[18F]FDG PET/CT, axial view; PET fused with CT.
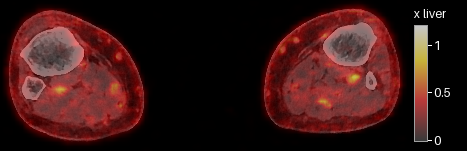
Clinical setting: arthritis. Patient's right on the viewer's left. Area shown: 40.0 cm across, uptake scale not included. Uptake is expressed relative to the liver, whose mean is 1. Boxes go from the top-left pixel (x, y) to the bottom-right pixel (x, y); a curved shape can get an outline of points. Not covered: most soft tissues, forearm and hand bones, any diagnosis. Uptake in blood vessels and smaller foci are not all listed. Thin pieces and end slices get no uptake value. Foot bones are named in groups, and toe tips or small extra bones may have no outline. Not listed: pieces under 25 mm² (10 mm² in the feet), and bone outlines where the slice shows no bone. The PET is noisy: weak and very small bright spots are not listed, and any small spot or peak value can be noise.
Level of the knees.
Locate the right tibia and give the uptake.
At (21, 28) to (83, 76); mean uptake 0.1 times the liver's.
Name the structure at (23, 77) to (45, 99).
Right fibula, mean uptake 0.1 times the liver's.
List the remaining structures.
Left fibula: (365, 72) to (376, 88)
Left tibia: (324, 21) to (376, 67); mean uptake 0.1 times the liver's